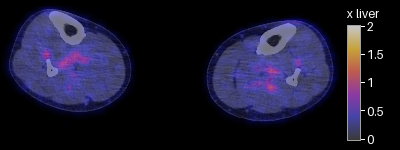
18F-FDG PET/CT, axial slice; fused image.
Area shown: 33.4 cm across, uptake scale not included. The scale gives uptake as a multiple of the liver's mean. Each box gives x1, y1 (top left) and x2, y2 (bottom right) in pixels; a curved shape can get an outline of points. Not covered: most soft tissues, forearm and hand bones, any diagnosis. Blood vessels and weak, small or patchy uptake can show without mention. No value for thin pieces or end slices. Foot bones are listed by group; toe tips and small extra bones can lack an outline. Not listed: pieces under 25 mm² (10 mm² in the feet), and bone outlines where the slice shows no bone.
The slice passes through the lower legs.
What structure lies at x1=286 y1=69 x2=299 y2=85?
Left fibula.
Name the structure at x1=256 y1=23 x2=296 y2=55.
Left tibia, mean uptake 0.1 times the liver's.
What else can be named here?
Right fibula: x1=46 y1=60 x2=57 y2=76
Right tibia: x1=49 y1=11 x2=84 y2=44; mean uptake 0.1 times the liver's